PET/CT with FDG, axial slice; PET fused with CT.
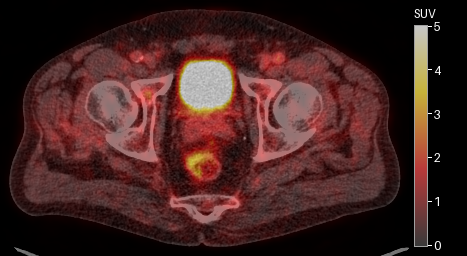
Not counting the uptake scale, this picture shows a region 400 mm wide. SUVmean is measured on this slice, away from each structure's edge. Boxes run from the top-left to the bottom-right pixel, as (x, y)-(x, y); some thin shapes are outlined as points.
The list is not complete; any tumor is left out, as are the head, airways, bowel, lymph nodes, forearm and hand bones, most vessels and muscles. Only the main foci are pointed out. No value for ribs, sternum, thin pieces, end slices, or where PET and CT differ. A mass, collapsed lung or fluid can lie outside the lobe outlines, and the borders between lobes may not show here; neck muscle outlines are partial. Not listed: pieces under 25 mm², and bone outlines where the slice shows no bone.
Pelvis.
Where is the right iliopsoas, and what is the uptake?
At (87, 50)-(132, 75); SUVmean about 0.7.
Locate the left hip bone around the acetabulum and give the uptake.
Outline (237, 73) (248, 78) (278, 81) (281, 86) (267, 107) (270, 120) (276, 121) (275, 114) (280, 122) (312, 130) (312, 135) (284, 155) (254, 161) (259, 147) (256, 102) (245, 92); SUVmean about 0.9.
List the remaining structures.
Sacrum: (170, 195)-(238, 221); SUVmean about 0.9
Left iliopsoas: (274, 53)-(327, 78); SUVmean about 0.9
Left gluteus maximus: (244, 165)-(381, 223); SUVmean about 0.5
Right gluteus medius: (37, 108)-(75, 158); SUVmean about 0.9
Right gluteus maximus: (27, 165)-(169, 226); SUVmean about 0.5
Urinary bladder: (179, 60)-(231, 111); peak over SUV 5, where the scale ends
Right femoral vein: (144, 54)-(155, 67)
Right gluteus minimus: (63, 121)-(82, 143)
Left femur: (273, 82)-(323, 132); SUVmean about 0.6
Right femoral artery: (131, 51)-(142, 61)
Right femur: (84, 80)-(137, 132); SUVmean about 0.5
Left femoral artery: (273, 51)-(284, 63)
Left gluteus medius: (331, 111)-(369, 167); SUVmean about 0.7
Left gluteus minimus: outline (342, 93) (346, 93) (347, 96) (347, 109) (343, 123) (332, 135) (325, 137) (328, 128) (336, 118)
Right hip bone around the acetabulum: (107, 73)-(173, 161); SUVmean about 1.1
Left external iliac or femoral vein: (259, 56)-(270, 68)